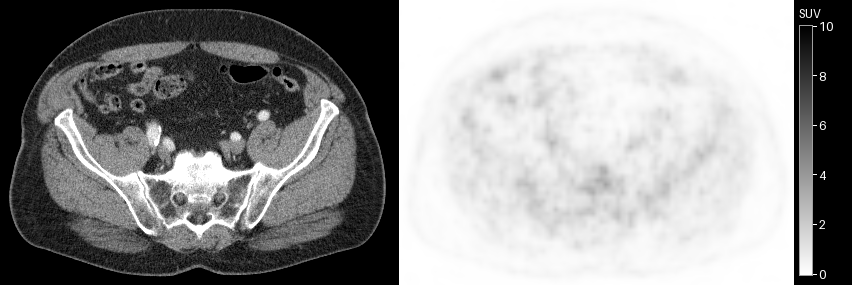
18F-FDG PET/CT, transverse slice; left: CT; right: PET, darker meaning more uptake.
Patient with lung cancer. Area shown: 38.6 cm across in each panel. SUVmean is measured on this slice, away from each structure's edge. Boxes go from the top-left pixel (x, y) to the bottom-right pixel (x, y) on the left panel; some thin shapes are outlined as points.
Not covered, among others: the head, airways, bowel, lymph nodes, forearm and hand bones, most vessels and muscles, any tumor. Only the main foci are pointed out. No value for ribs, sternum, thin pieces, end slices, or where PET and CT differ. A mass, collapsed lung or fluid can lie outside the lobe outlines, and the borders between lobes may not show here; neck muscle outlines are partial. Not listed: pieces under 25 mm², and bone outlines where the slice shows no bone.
Pelvic level.
On this slice:
Left iliac artery: (258, 111) to (269, 121)
Right iliac artery: (147, 125) to (158, 151)
Left iliac vein: (221, 140) to (245, 153)
Right iliac vein: (158, 146) to (168, 159)
Left deep back muscles: (206, 228) to (231, 247); SUVmean 0.8
Right deep back muscles: (166, 226) to (194, 248); SUVmean 0.8
Left gluteus maximus: (255, 212) to (338, 247); SUVmean 0.6
Right gluteus maximus: (67, 219) to (143, 251); SUVmean 0.5
Left gluteus medius: (267, 126) to (354, 221); SUVmean 0.8
Right gluteus medius: (41, 142) to (128, 222); SUVmean 0.8
Left gluteus minimus: outline (333, 120) (337, 122) (337, 130) (325, 158) (314, 168) (295, 178) (293, 175) (312, 161) (327, 126); SUVmean 1.0
Right gluteus minimus: outline (56, 131) (64, 135) (77, 158) (97, 175) (98, 179) (76, 170) (65, 159) (56, 138); SUVmean 0.8
Left iliopsoas: (249, 105) to (320, 167); SUVmean 0.8
Right iliopsoas: (78, 120) to (148, 173); SUVmean 0.8
Left ilium: outline (323, 99) (331, 102) (338, 111) (326, 125) (317, 151) (308, 164) (280, 185) (261, 218) (252, 227) (247, 227) (247, 208) (244, 206) (258, 174) (256, 165) (282, 168) (291, 162) (321, 119); SUVmean 1.7
Right ilium: outline (67, 108) (72, 109) (72, 119) (84, 145) (102, 165) (118, 175) (138, 172) (138, 181) (154, 216) (154, 235) (139, 227) (122, 195) (78, 158) (69, 137) (55, 124) (56, 117); SUVmean 1.6
Sacrum: (139, 155) to (257, 238); SUVmean 1.6